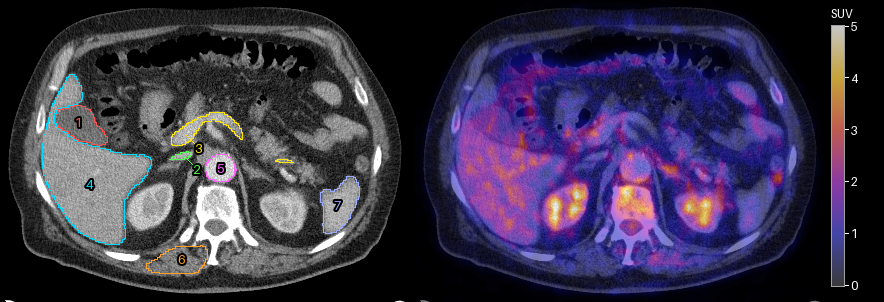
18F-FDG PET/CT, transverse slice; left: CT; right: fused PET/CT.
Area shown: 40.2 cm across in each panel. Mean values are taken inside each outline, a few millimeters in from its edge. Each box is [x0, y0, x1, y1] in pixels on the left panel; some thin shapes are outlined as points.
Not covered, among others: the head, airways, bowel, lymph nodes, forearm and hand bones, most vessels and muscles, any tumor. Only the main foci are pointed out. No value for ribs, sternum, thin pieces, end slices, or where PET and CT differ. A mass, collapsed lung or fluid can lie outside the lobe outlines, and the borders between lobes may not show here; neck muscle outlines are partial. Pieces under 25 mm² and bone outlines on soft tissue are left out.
Abdominal level.
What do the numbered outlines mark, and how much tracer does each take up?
1: gallbladder, SUVmean 1.7
2: inferior vena cava
3: portal and splenic vein, SUVmean 1.5
4: liver, SUVmean 1.9
5: aorta, SUVmean 1.6
6: right deep back muscles, SUVmean 0.8
7: spleen
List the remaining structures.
Left adrenal gland: [243, 163, 270, 179]
Right adrenal gland: [159, 163, 179, 171]
Left kidney: [260, 192, 305, 232]; SUVmean 3.1
Right kidney: [128, 183, 173, 228]; SUVmean 3.4
Pancreas: [249, 126, 285, 159] and [185, 92, 205, 121] and [300, 165, 322, 182] and [225, 100, 233, 111]; SUVmean 1.0
Stomach: [142, 89, 173, 119]; SUVmean 0.9
Left deep back muscles: [220, 246, 293, 273]; SUVmean 1.3
Vertebra: [195, 185, 239, 264]; SUVmean 3.1
Right ribs: [37, 108, 44, 133] and [37, 172, 54, 207] and [180, 225, 193, 241] and [108, 253, 139, 259]
Left ribs: [356, 82, 367, 104] and [374, 148, 381, 173] and [238, 225, 256, 245] and [309, 234, 342, 253]
Increased uptake in or close to the left kidney lies at [271, 203, 278, 210], [287, 201, 294, 208] and [287, 213, 290, 222]; highest among them: peak SUV 4.9 in this picture. Increased uptake in or close to the right kidney lies at [136, 200, 144, 222], [155, 204, 163, 214] and [158, 190, 166, 199]; brightest of these: peak above SUV 5, the top of the scale.